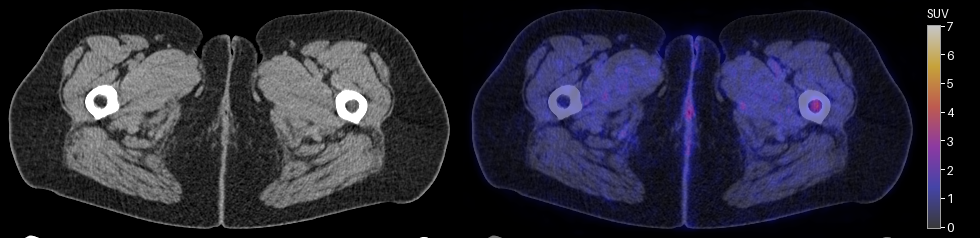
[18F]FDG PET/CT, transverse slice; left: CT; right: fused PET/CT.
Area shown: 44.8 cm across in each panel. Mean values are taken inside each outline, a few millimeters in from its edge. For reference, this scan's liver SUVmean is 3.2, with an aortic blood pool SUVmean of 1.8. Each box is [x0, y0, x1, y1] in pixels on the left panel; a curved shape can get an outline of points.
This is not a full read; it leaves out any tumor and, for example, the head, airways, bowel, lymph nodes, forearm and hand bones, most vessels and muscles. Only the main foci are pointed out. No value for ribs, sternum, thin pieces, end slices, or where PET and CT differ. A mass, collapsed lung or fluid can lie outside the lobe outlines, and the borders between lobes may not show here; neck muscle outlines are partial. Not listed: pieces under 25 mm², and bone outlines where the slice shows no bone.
Level of the upper thighs, below the pelvic bones.
The left gluteus maximus is at [268, 135, 378, 205], SUVmean 0.7. Right gluteus maximus [69, 129, 177, 200]: SUVmean 0.6. Left femur, [336, 90, 366, 122], SUVmean 1.6. The right femur is at [85, 85, 119, 118], SUVmean 0.9.